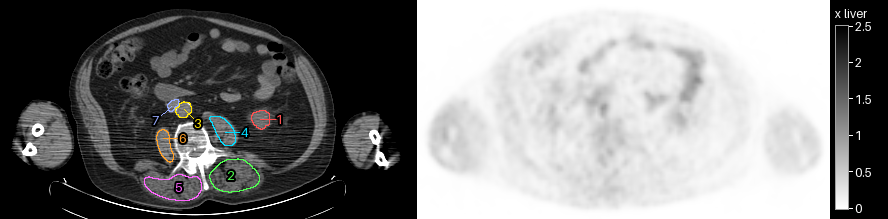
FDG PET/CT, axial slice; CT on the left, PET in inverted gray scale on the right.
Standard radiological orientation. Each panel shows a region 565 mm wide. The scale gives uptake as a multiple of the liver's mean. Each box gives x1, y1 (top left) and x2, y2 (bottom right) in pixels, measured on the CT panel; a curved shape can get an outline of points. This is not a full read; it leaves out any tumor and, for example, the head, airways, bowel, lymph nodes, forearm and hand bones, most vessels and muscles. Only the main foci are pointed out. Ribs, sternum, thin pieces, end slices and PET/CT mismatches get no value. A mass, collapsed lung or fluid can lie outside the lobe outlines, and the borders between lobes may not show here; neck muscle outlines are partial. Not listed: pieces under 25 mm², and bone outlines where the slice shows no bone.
The slice passes through the abdomen.
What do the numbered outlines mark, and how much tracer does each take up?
1: left kidney
2: left deep back muscles, mean uptake 0.2 times the liver's
3: aorta, mean uptake 0.7 times the liver's
4: left psoas, mean uptake 0.2 times the liver's
5: right deep back muscles, mean uptake 0.4 times the liver's
6: right psoas, mean uptake 0.2 times the liver's
7: inferior vena cava
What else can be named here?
Vertebrae (parts of two levels): outline 187,123 198,123 205,131 210,145 227,154 218,156 212,163 204,160 202,169 206,189 197,162 191,165 191,173 182,167 172,173 181,160 175,147 174,136 179,125 and x1=192 y1=164 x2=194 y2=171; mean uptake 0.5 times the liver's